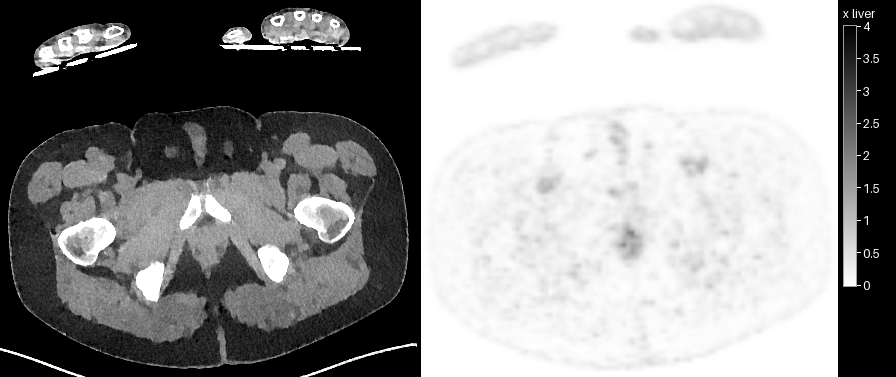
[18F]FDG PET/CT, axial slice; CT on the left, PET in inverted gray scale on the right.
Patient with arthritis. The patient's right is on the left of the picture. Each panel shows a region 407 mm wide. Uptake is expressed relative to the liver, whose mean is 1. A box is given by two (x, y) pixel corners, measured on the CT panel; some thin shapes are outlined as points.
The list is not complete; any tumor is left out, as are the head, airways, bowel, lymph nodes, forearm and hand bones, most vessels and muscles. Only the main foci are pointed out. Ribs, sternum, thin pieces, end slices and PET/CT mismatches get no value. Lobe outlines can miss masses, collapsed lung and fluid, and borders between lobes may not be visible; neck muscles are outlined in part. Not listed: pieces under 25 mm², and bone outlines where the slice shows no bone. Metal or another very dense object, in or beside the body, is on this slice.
The slice passes through the pelvis.
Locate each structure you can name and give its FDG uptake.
Anatomy and uptake:
- Left gluteus maximus: (229, 239)-(364, 326); mean uptake 0.2 times the liver's
- Right gluteus maximus: (58, 263)-(200, 338); mean uptake 0.2 times the liver's
- Left iliopsoas: (289, 174)-(310, 193); mean uptake 0.2 times the liver's
- Right iliopsoas: (100, 194)-(117, 218); mean uptake 0.3 times the liver's
- Left ischium: (258, 247)-(287, 283); mean uptake 0.5 times the liver's
- Left pubic bone: (206, 193)-(231, 224); mean uptake 0.5 times the liver's
- Right ischium: (136, 264)-(163, 301); mean uptake 0.3 times the liver's
- Right pubic bone: (179, 195)-(200, 231); mean uptake 0.2 times the liver's
- Left femur: (295, 196)-(354, 241); mean uptake 0.2 times the liver's
- Right femur: (58, 218)-(115, 264); mean uptake 0.2 times the liver's